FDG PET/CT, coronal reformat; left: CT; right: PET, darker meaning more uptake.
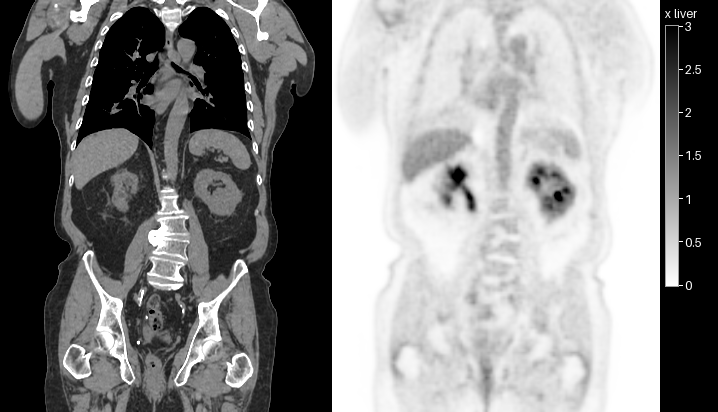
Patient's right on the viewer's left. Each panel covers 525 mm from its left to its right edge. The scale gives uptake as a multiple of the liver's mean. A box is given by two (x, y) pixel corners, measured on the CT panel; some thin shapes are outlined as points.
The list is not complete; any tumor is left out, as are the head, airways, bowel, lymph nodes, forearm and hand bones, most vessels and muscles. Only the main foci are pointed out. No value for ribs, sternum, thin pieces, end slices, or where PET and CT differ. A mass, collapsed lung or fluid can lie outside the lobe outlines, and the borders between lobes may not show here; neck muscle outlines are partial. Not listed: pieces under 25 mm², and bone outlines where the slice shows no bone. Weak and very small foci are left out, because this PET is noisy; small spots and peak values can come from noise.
The plane lies in the middle of the trunk.
[{"structure": "left adrenal gland", "location": "(193, 158)-(195, 162)"}, {"structure": "left kidney", "location": "(194, 169)-(241, 216)", "uptake": "mean uptake 1.9 times the liver's"}, {"structure": "right kidney", "location": "(111, 172)-(137, 210)", "uptake": "mean uptake 2.0 times the liver's"}, {"structure": "liver", "location": "(73, 129)-(137, 188)", "uptake": "here 1.1 times the whole liver's mean"}, {"structure": "left lower lobe", "location": "(190, 79)-(249, 137)", "uptake": "mean uptake 0.3 times the liver's"}, {"structure": "right lower lobe", "location": "(77, 81)-(154, 147) and (145, 85)-(152, 93)", "uptake": "mean uptake 0.4 times the liver's"}, {"structure": "right middle lobe", "location": "(91, 84)-(119, 91)"}, {"structure": "left upper lobe", "location": "(179, 13)-(242, 87) and (196, 7)-(208, 9)", "uptake": "mean uptake 0.3 times the liver's"}, {"structure": "right upper lobe", "location": "(92, 13)-(163, 86) and (132, 7)-(146, 9)", "uptake": "mean uptake 0.3 times the liver's"}, {"structure": "pancreas", "location": "(217, 158)-(224, 162)"}, {"structure": "spleen", "location": "(188, 129)-(250, 169)", "uptake": "mean uptake 0.6 times the liver's"}, {"structure": "left atrium", "location": "(157, 84)-(175, 100)"}, {"structure": "aorta", "location": "(163, 94)-(187, 184) and (177, 38)-(195, 61)", "uptake": "mean uptake 1.0 times the liver's"}, {"structure": "pulmonary artery", "location": "(189, 63)-(203, 77)"}, {"structure": "left gluteus maximus", "location": "(223, 400)-(238, 411)", "uptake": "mean uptake 0.3 times the liver's"}, {"structure": "right gluteus maximus", "location": "(73, 393)-(87, 411)", "uptake": "mean uptake 0.3 times the liver's"}, {"structure": "left gluteus medius", "location": "(227, 276)-(254, 348)", "uptake": "mean uptake 0.5 times the liver's"}, {"structure": "right gluteus medius", "location": "(63, 265)-(90, 345)", "uptake": "mean uptake 0.5 times the liver's"}, {"structure": "left gluteus minimus", "location": "(220, 302)-(234, 348)", "uptake": "mean uptake 0.4 times the liver's"}, {"structure": "right gluteus minimus", "location": "outline (91, 290) (94, 290) (99, 296) (101, 310) (96, 326) (88, 338) (78, 344) (75, 340) (79, 338) (91, 317) (93, 307)", "uptake": "mean uptake 0.4 times the liver's"}, {"structure": "left iliopsoas", "location": "outline (185, 202) (189, 204) (190, 209) (193, 211) (206, 248) (207, 283) (213, 282) (219, 276) (230, 277) (227, 285) (207, 301) (200, 300) (196, 294) (193, 273) (190, 272) (189, 245) (191, 233) (188, 225) (190, 211) (184, 207)", "uptake": "mean uptake 0.3 times the liver's"}, {"structure": "right iliopsoas", "location": "outline (149, 220) (151, 221) (151, 226) (148, 230) (148, 241) (151, 247) (146, 263) (123, 297) (108, 294) (100, 281) (97, 268) (108, 279) (119, 282) (124, 275) (126, 258) (133, 239) (142, 224)", "uptake": "mean uptake 0.3 times the liver's"}, {"structure": "left ilium, acetabulum and ischium", "location": "outline (238, 260) (244, 262) (247, 272) (219, 304) (217, 320) (221, 339) (207, 347) (203, 360) (196, 361) (189, 368) (188, 376) (183, 385) (177, 386) (174, 378) (179, 369) (184, 366) (191, 340) (199, 324) (198, 306) (201, 302) (212, 301) (225, 291) (233, 279) (234, 267)", "uptake": "mean uptake 0.5 times the liver's"}, {"structure": "right ilium, acetabulum and ischium", "location": "outline (89, 249) (92, 252) (92, 266) (98, 282) (108, 295) (119, 299) (121, 302) (119, 322) (125, 337) (126, 358) (135, 377) (131, 383) (122, 379) (120, 359) (110, 354) (110, 340) (97, 329) (102, 302) (84, 262) (81, 260)", "uptake": "mean uptake 0.5 times the liver's"}, {"structure": "sacrum", "location": "(149, 282)-(179, 289)"}, {"structure": "left femur", "location": "(225, 353)-(252, 388) and (203, 340)-(219, 355)", "uptake": "mean uptake 0.2 times the liver's"}, {"structure": "right femur", "location": "(63, 345)-(90, 379) and (97, 331)-(113, 349)", "uptake": "mean uptake 0.2 times the liver's"}, {"structure": "left scapula", "location": "outline (229, 0) (237, 6) (249, 10) (256, 8) (258, 0) (267, 0) (258, 19) (260, 30) (267, 34) (266, 39) (258, 39) (257, 22) (254, 16) (245, 9) (233, 5)", "uptake": "mean uptake 0.5 times the liver's"}, {"structure": "right scapula", "location": "(70, 0)-(99, 21)", "uptake": "mean uptake 0.5 times the liver's"}, {"structure": "vertebrae (parts of 8 levels)", "location": "(152, 0)-(164, 2) and (177, 0)-(189, 3) and (162, 7)-(167, 8) and (161, 9)-(180, 24) and (168, 26)-(175, 28) and (164, 188)-(169, 191) and (159, 196)-(181, 213) and (158, 216)-(188, 235) and (155, 238)-(188, 259) and (148, 257)-(183, 281)", "uptake": "mean uptake 0.6 times the liver's"}, {"structure": "right ribs", "location": "(155, 9)-(160, 15) and (110, 13)-(120, 20) and (101, 26)-(107, 34) and (95, 41)-(101, 49) and (91, 57)-(97, 66) and (86, 76)-(91, 86) and (82, 95)-(88, 105) and (75, 117)-(81, 128) and (71, 141)-(74, 150) and (69, 176)-(72, 185)"}, {"structure": "left ribs", "location": "(183, 6)-(193, 14) and (216, 10)-(227, 18) and (232, 28)-(237, 37) and (238, 44)-(244, 53) and (243, 63)-(247, 71) and (245, 82)-(250, 93) and (247, 101)-(252, 110) and (248, 120)-(253, 129) and (254, 144)-(257, 153) and (257, 176)-(261, 184)"}]
Increased uptake in or close to the left kidney lies at (199, 176)-(207, 185), (204, 167)-(213, 175) and (221, 186)-(237, 201); highest among them: peak over 3 x liver, where the scale ends. On PET there is increased uptake at (114, 198)-(117, 201), (116, 166)-(133, 188) and (131, 186)-(142, 209), in or next to the right kidney (highest among them: peak over 3 x liver, where the scale ends).